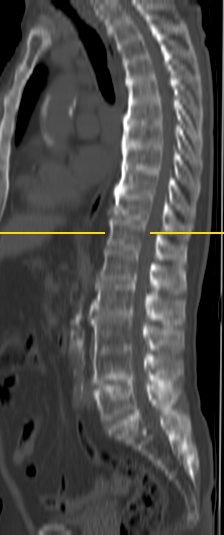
Sagittal CT along the spine; the yellow line, broken over the vertebra, marks the level of the next picture.
Level: T12.
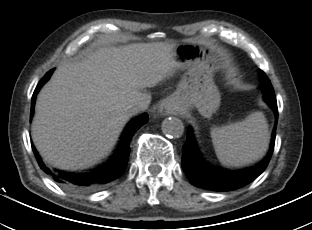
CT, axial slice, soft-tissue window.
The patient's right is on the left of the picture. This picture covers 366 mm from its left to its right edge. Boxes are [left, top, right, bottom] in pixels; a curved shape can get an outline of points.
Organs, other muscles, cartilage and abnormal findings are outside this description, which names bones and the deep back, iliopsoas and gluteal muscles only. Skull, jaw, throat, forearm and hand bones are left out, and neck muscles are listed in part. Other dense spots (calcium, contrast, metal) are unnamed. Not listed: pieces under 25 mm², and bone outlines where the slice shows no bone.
| Structure | Location |
|---|---|
| part of T11 | [144, 179, 164, 204] |
| T12 vertebra | [136, 135, 174, 189] |
| left 7th rib | [260, 61, 268, 71] |
| left 8th rib | [277, 95, 282, 112] |
| left 9th rib | [274, 135, 280, 152] |
| left 10th rib | [250, 172, 267, 188] |
| left 11th rib | [201, 193, 224, 200] |
| left 12th rib | [173, 164, 182, 178] |
| right 8th rib | [27, 79, 36, 98] |
| right 9th rib | [23, 130, 30, 151] |
| right 10th rib | [43, 179, 63, 194] |
| right 11th rib | [90, 192, 109, 199] |
| right 12th rib | [128, 164, 136, 180] |
| left deep back muscles | [159, 185, 199, 208] |
| right deep back muscles | [105, 184, 146, 209] |